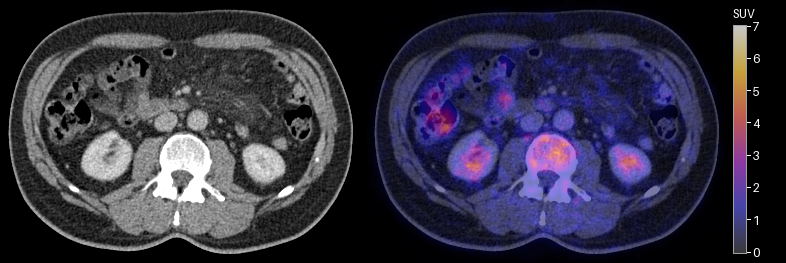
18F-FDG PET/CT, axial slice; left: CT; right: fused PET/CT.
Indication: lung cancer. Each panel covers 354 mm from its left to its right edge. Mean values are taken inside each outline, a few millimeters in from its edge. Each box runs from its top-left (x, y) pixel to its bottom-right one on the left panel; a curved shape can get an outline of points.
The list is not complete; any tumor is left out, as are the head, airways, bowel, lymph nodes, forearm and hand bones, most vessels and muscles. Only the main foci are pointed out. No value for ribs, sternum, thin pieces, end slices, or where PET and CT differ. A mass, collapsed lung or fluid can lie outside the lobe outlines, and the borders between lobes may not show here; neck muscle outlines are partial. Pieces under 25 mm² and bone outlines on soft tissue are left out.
The slice passes through the abdomen.
Left kidney (243, 144) to (284, 183): SUVmean 2.5. Right kidney (82, 131) to (132, 180): SUVmean 2.2. Aorta, (186, 110) to (207, 130), SUVmean 1.6. Inferior vena cava, (154, 113) to (176, 130), SUVmean 1.3. Left deep back muscles, (183, 197) to (248, 233), SUVmean 1.1. The right deep back muscles are at (113, 193) to (172, 230), SUVmean 0.9. Left psoas, (208, 141) to (233, 186), SUVmean 1.0. Right psoas, (133, 139) to (159, 180), SUVmean 0.9. Vertebrae (parts of two levels), (143, 134) to (224, 201) and (163, 185) to (175, 198) and (183, 188) to (195, 201) and (174, 213) to (178, 223), SUVmean 3.0. The right rib is at (69, 185) to (78, 190). The left rib is at (279, 187) to (293, 196).
Increased uptake in or close to the right kidney lies at (101, 164) to (111, 168); peak SUV 4.3 in this picture.